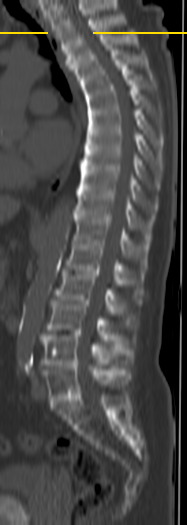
The yellow line on this side view shows where the following axial slice lies.
The line crosses the T2 vertebral body.
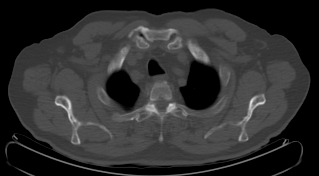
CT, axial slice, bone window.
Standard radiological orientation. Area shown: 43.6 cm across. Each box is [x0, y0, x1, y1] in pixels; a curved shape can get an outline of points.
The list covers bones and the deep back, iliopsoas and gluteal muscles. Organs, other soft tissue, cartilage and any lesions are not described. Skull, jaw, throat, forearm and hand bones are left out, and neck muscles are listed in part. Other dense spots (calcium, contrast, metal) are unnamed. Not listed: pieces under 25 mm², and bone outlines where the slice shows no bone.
| Structure | Location |
|---|---|
| T2 vertebra | [150, 84, 171, 101] and [150, 109, 171, 122] |
| part of T3 | [167, 104, 185, 118] and [136, 109, 151, 121] and [159, 134, 162, 140] and [149, 105, 154, 108] |
| left 1st rib | [189, 43, 208, 64] |
| left 2nd rib | [219, 68, 229, 85] |
| left 3rd rib | outline 221,99 223,106 216,113 208,115 188,114 178,106 182,105 187,108 188,111 195,113 207,113 |
| right 1st rib | [108, 48, 127, 73] |
| right 2nd rib | [99, 88, 109, 104] |
| right 3rd rib | [117, 107, 144, 119] |
| sternum | [137, 26, 176, 41] |
| left clavicle | [167, 36, 184, 49] |
| right clavicle | [133, 34, 149, 48] |
| left scapula | outline 261,92 265,95 265,101 253,110 247,124 248,138 246,140 239,140 241,127 229,123 216,128 206,136 213,127 242,117 250,98 |
| right scapula | outline 59,94 65,94 70,98 74,112 79,118 97,121 106,130 95,124 83,124 77,129 79,143 73,143 67,113 55,103 55,97 |
| left deep back muscles | [165, 116, 186, 136] |
| right deep back muscles | [134, 117, 157, 138] |